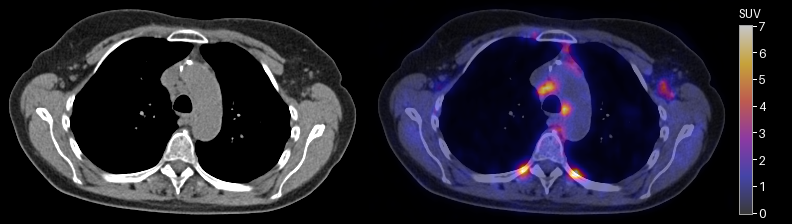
PET/CT with FDG, axial slice; left: CT; right: fused PET/CT.
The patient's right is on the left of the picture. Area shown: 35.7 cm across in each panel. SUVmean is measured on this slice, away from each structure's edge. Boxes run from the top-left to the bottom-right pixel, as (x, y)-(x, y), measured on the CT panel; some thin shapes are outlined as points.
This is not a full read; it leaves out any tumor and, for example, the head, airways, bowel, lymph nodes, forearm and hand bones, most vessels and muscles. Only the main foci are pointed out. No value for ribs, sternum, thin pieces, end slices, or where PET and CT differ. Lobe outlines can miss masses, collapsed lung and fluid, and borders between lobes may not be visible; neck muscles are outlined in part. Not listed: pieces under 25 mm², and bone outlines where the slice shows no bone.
The slice passes through the chest.
| Structure | Location | Uptake |
|---|---|---|
| lower lobe of the left lung | outline (200, 160) (223, 171) (235, 172) (249, 178) (249, 181) (234, 182) (220, 179) (208, 173) (200, 164) | - |
| upper lobe of the left lung | (196, 43)-(290, 179) | mean SUV 0.3 |
| upper lobe of the right lung | (71, 38)-(190, 173) | mean SUV 0.3 |
| aorta | (182, 65)-(222, 141) | mean SUV 1.1 |
| left paraspinal muscles | (183, 180)-(212, 198) | mean SUV 0.8 |
| right paraspinal muscles | (142, 178)-(173, 196) | mean SUV 0.7 |
| left scapula | outline (319, 124) (324, 126) (322, 133) (310, 141) (302, 163) (283, 183) (280, 195) (273, 197) (286, 176) (300, 162) (308, 135) (313, 127) | - |
| right scapula | outline (38, 108) (44, 108) (51, 116) (54, 139) (61, 152) (70, 161) (78, 182) (73, 178) (71, 166) (57, 150) (51, 136) (49, 123) (37, 113) | - |
| sternum | (168, 30)-(206, 42) | - |
| vertebrae (parts of two levels) | (165, 131)-(193, 162) and (163, 165)-(173, 174) and (182, 168)-(192, 174) and (171, 174)-(192, 193) | mean SUV 1.5 |
| right ribs | (94, 37)-(129, 71) and (66, 95)-(73, 110) and (62, 115)-(69, 130) and (71, 138)-(81, 159) and outline (163, 160) (160, 168) (139, 181) (110, 181) (105, 177) (105, 175) (145, 171) (155, 167) | - |
| left ribs | (263, 66)-(278, 90) and (290, 106)-(296, 119) and (291, 126)-(298, 141) and (277, 151)-(289, 168) and outline (194, 161) (204, 172) (218, 180) (249, 186) (249, 188) (247, 190) (219, 188) (206, 180) (194, 168) | - |
A focus of increased uptake lies at the edge of the lower lobe of the left lung, at (197, 166)-(216, 180); peak above the display maximum of SUV 7. There is a focus of increased uptake in the chest, right of the midline, next to the upper lobe of the right lung and the right paraspinal muscles (SUV up to 6.7 here), at (147, 160)-(162, 178). Focal uptake in the chest, left of the midline, next to the aorta, at (191, 104)-(200, 114): SUV up to 6.4 here. A focus of increased uptake lies in the chest, near the midline, next to the upper lobe of the right lung and the aorta, at (167, 80)-(185, 96); SUV up to 6.3 here. There is a focus of increased uptake in the chest, left of the midline (SUV up to 4.2 here), at (290, 80)-(303, 97). There is a focus of increased uptake in the chest, left of the midline, next to the sternum and the upper lobe of the left lung (SUV up to 3.6 here), at (194, 43)-(201, 53).